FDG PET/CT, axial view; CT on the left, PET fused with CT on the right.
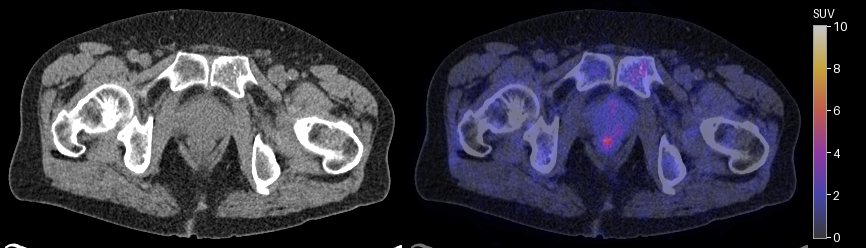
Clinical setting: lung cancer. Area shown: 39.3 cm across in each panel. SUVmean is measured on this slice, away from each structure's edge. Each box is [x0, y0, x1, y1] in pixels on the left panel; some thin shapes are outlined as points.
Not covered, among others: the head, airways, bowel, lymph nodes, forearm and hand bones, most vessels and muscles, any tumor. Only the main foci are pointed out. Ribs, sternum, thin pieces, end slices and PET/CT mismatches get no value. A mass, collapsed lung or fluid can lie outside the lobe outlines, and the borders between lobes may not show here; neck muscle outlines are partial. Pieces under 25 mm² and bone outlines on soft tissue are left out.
The slice passes through the pelvis.
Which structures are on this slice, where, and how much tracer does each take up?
Left femoral artery: [287, 69, 297, 79]. Right femoral artery: [127, 49, 137, 60]. The left femoral vein is at [269, 66, 286, 83], SUVmean 1.1. Right femoral vein at [138, 54, 151, 65]. Left gluteus maximus, [219, 178, 357, 217], SUVmean 0.7. Right gluteus maximus, [47, 158, 174, 214], SUVmean 0.7. Left iliopsoas, [293, 83, 329, 111], SUVmean 1.1. Right iliopsoas, [92, 57, 128, 77], SUVmean 0.8. The left pubic bone is at [210, 55, 255, 97], SUVmean 2.3. Left ischium [252, 135, 278, 193]: SUVmean 1.5. The right ischium is at [118, 117, 152, 173], SUVmean 1.4. Right pubic bone [158, 52, 208, 91]: SUVmean 1.7. Right acetabulum and superior pubic ramus: [141, 89, 146, 96]. Left femur [293, 115, 362, 173]: SUVmean 0.7. Right femur, [52, 83, 133, 156], SUVmean 0.8.
There is also increased uptake at [197, 137, 205, 143] (peak SUV 5.7 in this picture), outside the named organs.